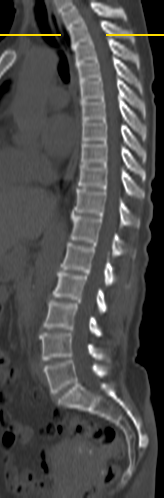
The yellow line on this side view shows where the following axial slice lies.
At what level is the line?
The line crosses the T3 vertebral body.
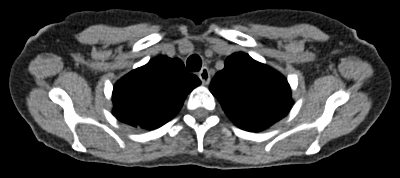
Transverse CT slice, soft-tissue window.
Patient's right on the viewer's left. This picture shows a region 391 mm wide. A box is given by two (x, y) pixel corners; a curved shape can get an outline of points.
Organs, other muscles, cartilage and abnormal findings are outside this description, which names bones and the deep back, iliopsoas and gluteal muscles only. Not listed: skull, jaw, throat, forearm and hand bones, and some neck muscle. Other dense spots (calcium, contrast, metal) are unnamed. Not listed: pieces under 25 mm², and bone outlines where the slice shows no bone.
The T3 vertebra is at (188, 86)-(214, 109) and (184, 118)-(218, 151). Part of T4 at (170, 126)-(180, 136) and (184, 115)-(194, 120) and (207, 116)-(217, 120). Left 1st rib: (250, 52)-(264, 62). The left 2nd rib is at (289, 75)-(297, 89). Left 3rd rib at (289, 101)-(300, 120). Left 4th rib at (232, 128)-(275, 140). Right 1st rib: (133, 56)-(149, 68). Right 2nd rib at (105, 81)-(112, 99). Right 3rd rib at (104, 110)-(117, 126). The right 4th rib is at (132, 120)-(176, 140). Left clavicle at (216, 29)-(256, 47). The right clavicle is at (133, 34)-(161, 51). The left scapula is at outline (340, 89) (349, 92) (349, 98) (333, 111) (330, 122) (322, 130) (321, 147) (317, 151) (307, 153) (313, 139) (312, 128) (298, 130) (267, 149) (274, 138) (286, 134) (293, 126) (314, 122) (327, 99). Right scapula at outline (53, 87) (67, 93) (80, 116) (93, 116) (121, 144) (109, 132) (90, 126) (88, 122) (79, 122) (75, 133) (84, 150) (75, 149) (64, 111) (49, 97). The left deep back muscles are at (205, 129)-(234, 151). The right deep back muscles are at (167, 129)-(195, 149).